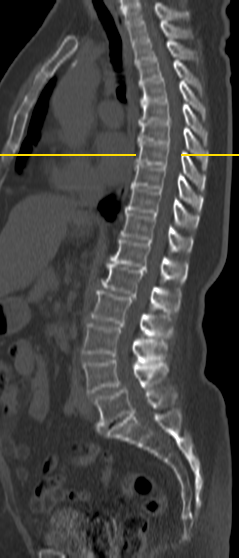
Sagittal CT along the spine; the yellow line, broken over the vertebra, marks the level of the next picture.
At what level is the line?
The line crosses the T8 vertebral body.
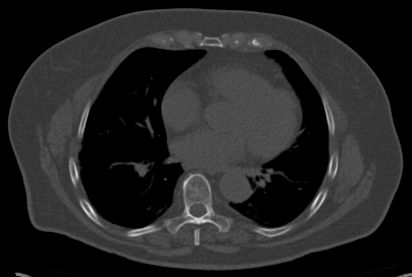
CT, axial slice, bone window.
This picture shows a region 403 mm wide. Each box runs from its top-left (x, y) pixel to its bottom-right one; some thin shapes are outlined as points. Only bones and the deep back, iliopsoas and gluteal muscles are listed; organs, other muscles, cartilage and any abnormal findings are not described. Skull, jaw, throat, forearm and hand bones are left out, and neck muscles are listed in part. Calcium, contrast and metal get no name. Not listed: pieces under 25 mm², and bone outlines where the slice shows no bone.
Part of T7 at (195, 228) to (199, 244). The T8 vertebra is at (168, 174) to (229, 233). The left 5th rib is at (323, 97) to (334, 134). Left 6th rib at (328, 154) to (337, 179). The left 7th rib is at (306, 191) to (325, 219). Left 8th rib: (254, 226) to (290, 236). Right 5th rib at (78, 104) to (88, 137). Right 6th rib at (69, 158) to (77, 188). Right 7th rib: (80, 200) to (103, 227). Right 8th rib at (127, 225) to (160, 236). Sternum at (199, 37) to (223, 46). Left deep back muscles: (201, 226) to (245, 244). Right deep back muscles at (152, 226) to (193, 247).